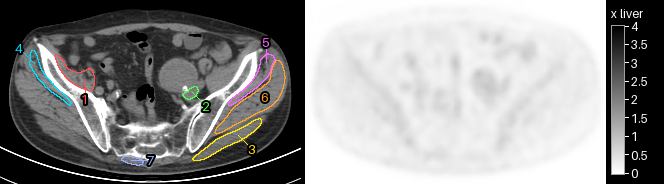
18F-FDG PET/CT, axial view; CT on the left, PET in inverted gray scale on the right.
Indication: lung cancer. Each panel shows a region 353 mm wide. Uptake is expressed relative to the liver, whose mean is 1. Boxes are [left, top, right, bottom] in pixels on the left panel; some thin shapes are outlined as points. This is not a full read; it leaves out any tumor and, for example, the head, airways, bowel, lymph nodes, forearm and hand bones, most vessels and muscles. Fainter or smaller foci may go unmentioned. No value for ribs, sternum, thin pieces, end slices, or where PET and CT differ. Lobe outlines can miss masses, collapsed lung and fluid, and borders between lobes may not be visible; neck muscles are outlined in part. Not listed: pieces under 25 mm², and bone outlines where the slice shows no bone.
Pelvis.
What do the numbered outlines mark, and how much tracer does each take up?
1: right iliopsoas, mean uptake 0.3 times the liver's
2: left iliac vein
3: left gluteus maximus, mean uptake 0.3 times the liver's
4: right gluteus minimus
5: left gluteus minimus, mean uptake 0.3 times the liver's
6: left gluteus medius, mean uptake 0.3 times the liver's
7: right deep back muscles
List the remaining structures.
Left iliac artery: [196, 80, 203, 89]
Right iliac artery: [96, 87, 103, 93]
Right iliac vein: [106, 81, 113, 89]
Left deep back muscles: [161, 158, 172, 163]
Right gluteus maximus: outline 38,116 93,145 107,159 92,156 45,132 36,122; mean uptake 0.3 times the liver's
Right gluteus medius: outline 23,68 27,68 47,93 77,117 82,126 80,131 37,111 25,100 17,84 17,74; mean uptake 0.3 times the liver's
Left iliopsoas: outline 250,44 254,44 255,48 242,58 233,77 222,88 211,91 199,63 207,61 213,68 230,65; mean uptake 0.2 times the liver's
Left ilium: outline 254,52 257,54 253,77 226,102 200,146 195,151 190,151 188,136 199,114 200,103 223,88 235,76 245,58; mean uptake 0.5 times the liver's
Right ilium: outline 36,43 49,52 69,82 98,100 107,138 106,151 100,149 93,140 73,100 48,78; mean uptake 0.6 times the liver's
Sacrum: [99, 103, 198, 165]; mean uptake 0.3 times the liver's